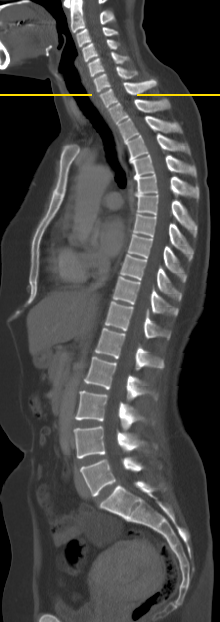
The yellow line on this side view shows where the following axial slice lies.
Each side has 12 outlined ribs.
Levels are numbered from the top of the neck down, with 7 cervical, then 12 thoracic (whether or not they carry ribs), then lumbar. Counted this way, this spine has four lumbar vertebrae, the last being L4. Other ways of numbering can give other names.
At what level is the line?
The slice is at C7.
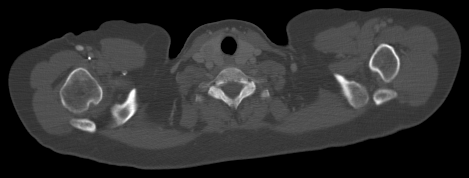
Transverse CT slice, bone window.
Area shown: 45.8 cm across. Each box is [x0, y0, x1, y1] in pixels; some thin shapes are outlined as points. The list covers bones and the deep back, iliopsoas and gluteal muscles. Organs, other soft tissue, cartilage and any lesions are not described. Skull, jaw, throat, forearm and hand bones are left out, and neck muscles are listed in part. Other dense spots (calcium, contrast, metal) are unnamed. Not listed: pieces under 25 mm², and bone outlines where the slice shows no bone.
Structures:
C7 vertebra: outline 225,68 237,68 248,77 264,81 255,83 254,92 244,96 237,106 230,106 223,99 210,95 206,87 199,86 202,82 211,82
Part of T1: [261, 90, 269, 98] and [196, 96, 203, 101]
Left clavicle: [333, 75, 367, 107]
Right clavicle: [111, 89, 139, 123]
Left humerus: [368, 43, 400, 84]
Right humerus: [59, 66, 102, 114]
Left scapula: [373, 81, 396, 105]
Right scapula: [71, 114, 95, 133]
Left deep back muscles: [239, 99, 264, 126]
Right deep back muscles: [202, 102, 226, 127]